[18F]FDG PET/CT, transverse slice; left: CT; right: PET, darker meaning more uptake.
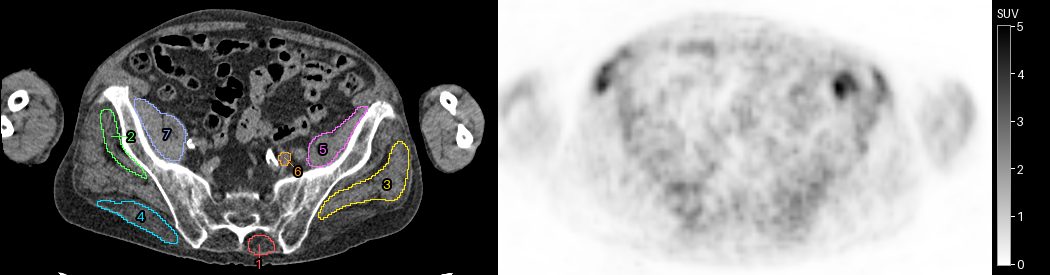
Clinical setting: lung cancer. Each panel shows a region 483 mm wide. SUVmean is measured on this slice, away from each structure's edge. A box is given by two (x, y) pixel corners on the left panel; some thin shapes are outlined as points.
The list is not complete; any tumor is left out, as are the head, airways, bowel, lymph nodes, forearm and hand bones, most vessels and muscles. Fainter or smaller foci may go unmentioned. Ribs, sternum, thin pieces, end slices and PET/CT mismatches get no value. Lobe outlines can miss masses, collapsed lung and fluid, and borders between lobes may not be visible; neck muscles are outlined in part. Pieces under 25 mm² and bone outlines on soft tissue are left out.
Pelvis.
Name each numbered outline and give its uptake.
1: left deep back muscles, SUVmean about 0.7
2: right gluteus minimus, SUVmean about 0.8
3: left gluteus medius, SUVmean about 0.8
4: right gluteus maximus, SUVmean about 0.5
5: left iliopsoas, SUVmean about 1.2
6: left iliac vein
7: right iliopsoas, SUVmean about 1.2
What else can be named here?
Left iliac artery: (294, 147)-(305, 158)
Right iliac artery: (188, 138)-(196, 148)
Right iliac vein: (197, 138)-(207, 151)
Right deep back muscles: (209, 232)-(234, 252); SUVmean about 0.7
Left gluteus maximus: (315, 209)-(373, 242); SUVmean about 0.5
Right gluteus medius: outline (89, 123) (96, 123) (99, 127) (103, 155) (121, 172) (153, 187) (159, 195) (159, 203) (147, 202) (126, 192) (91, 191) (81, 185) (81, 136); SUVmean about 0.7
Left gluteus minimus: outline (383, 119) (390, 119) (394, 126) (384, 160) (367, 177) (340, 186) (341, 179) (368, 160) (375, 133); SUVmean about 0.5
Left ilium: outline (377, 101) (388, 104) (393, 115) (381, 118) (377, 124) (367, 160) (331, 187) (314, 212) (299, 246) (284, 252) (278, 233) (288, 225) (289, 212) (300, 200) (304, 183) (301, 173) (334, 161) (348, 145) (360, 119); SUVmean about 1.7
Right ilium: outline (112, 86) (125, 87) (128, 100) (154, 151) (161, 158) (188, 170) (194, 217) (207, 233) (197, 248) (178, 231) (174, 215) (154, 178) (124, 148) (117, 109) (103, 94); SUVmean about 1.6
Sacrum: (188, 172)-(303, 242); SUVmean about 1.5
Further areas of uptake in the abdomen or pelvis: (337, 82)-(345, 93); peak over SUV 5, where the scale ends.